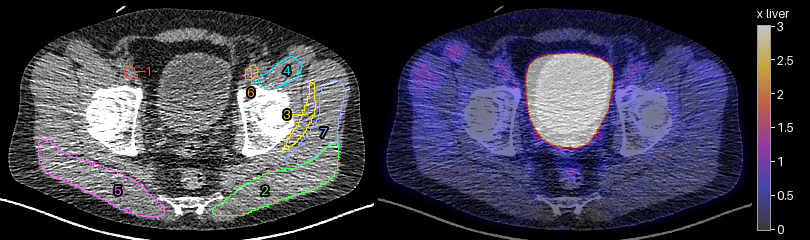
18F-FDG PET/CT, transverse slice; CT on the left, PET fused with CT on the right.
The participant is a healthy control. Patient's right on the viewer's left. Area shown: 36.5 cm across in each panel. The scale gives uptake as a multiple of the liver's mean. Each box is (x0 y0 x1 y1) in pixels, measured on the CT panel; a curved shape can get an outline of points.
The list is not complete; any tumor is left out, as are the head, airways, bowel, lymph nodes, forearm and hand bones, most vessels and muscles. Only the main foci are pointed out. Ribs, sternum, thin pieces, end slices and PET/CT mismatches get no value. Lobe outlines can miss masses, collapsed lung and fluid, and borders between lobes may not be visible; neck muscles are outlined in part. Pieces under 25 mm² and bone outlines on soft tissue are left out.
Pelvis.
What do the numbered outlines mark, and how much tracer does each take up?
1: right external iliac or femoral vein
2: left gluteus maximus, about 0.2 x liver
3: left gluteus minimus, about 0.4 x liver
4: left iliopsoas muscle, about 0.4 x liver
5: right gluteus maximus, about 0.2 x liver
6: left external iliac or femoral vein
7: left gluteus medius, about 0.4 x liver
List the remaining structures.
Bladder: (157 53 230 129); peak above the display maximum of 3 x liver
Left external iliac or femoral artery: (258 60 268 72)
Right external iliac or femoral artery: (115 60 124 70)
Right gluteus medius: (32 77 78 153); about 0.6 x liver
Right gluteus minimus: outline 68,97 71,97 74,103 78,121 84,132 91,136 98,146 84,141 68,119 64,109
Right iliopsoas muscle: (82 54 121 84); about 0.3 x liver
Left iliac bone and acetabulum: (238 85 294 156); about 0.4 x liver
Right iliac bone and acetabulum: (90 85 141 155); about 0.4 x liver
Sacrum: (159 193 221 213); about 0.2 x liver
Left femur: (265 106 285 123)
Right femur: (83 99 118 130); about 0.2 x liver
Increased uptake in or close to the bladder lies at (148 54 234 147); peak above the display maximum of 3 x liver.